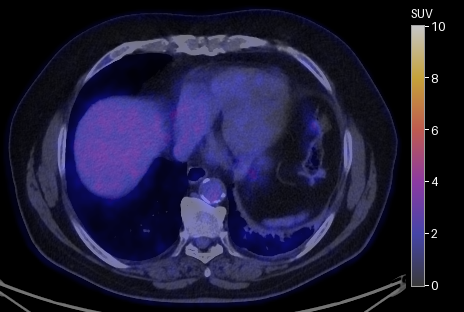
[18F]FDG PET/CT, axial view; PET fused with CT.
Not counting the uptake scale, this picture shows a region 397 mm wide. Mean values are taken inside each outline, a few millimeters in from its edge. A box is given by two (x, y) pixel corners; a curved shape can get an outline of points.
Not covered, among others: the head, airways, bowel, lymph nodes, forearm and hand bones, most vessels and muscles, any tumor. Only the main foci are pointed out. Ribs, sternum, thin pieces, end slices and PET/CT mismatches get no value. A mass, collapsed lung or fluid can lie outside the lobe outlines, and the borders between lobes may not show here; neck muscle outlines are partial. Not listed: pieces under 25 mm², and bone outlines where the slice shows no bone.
Lower chest and upper abdomen.
| Structure | Location | Uptake |
|---|---|---|
| liver | (75, 99)-(164, 195) | SUVmean 2.6 |
| left lower lobe | outline (229, 191) (238, 215) (256, 233) (283, 236) (309, 228) (312, 229) (311, 235) (297, 247) (278, 255) (261, 255) (241, 247) (230, 233) | SUVmean 1.4, below the liver |
| right lower lobe | (65, 126)-(186, 259) | SUVmean 0.7, well below the liver |
| right middle lobe | outline (142, 54) (163, 54) (168, 59) (145, 76) (131, 93) (112, 93) (90, 102) (75, 124) (70, 125) (82, 88) (99, 71) (125, 57) | SUVmean 0.5, well below the liver |
| spleen | (267, 217)-(294, 224) | - |
| myocardium | (218, 83)-(293, 158) | SUVmean 1.1, below the liver |
| left atrium | (204, 145)-(223, 161) | - |
| right atrium | (173, 98)-(207, 148) | SUVmean 2.3, similar to the liver |
| left ventricle | (226, 119)-(259, 142) | - |
| right ventricle | (191, 67)-(280, 120) | SUVmean 1.7, below the liver |
| aorta | (199, 177)-(224, 201) | SUVmean 2.1, below the liver |
| inferior vena cava | (173, 144)-(192, 161) | - |
| left deep back muscles | (212, 257)-(256, 279) | SUVmean 0.8 |
| right deep back muscles | (153, 259)-(200, 279) | SUVmean 0.9 |
| sternum | (187, 40)-(217, 54) | - |
| vertebrae (parts of two levels) | (182, 199)-(223, 238) and (186, 249)-(222, 262) and (204, 268)-(209, 276) | - |
| right ribs | outline (115, 49) (119, 57) (83, 83) (97, 62) and (58, 128)-(65, 177) and outline (77, 227) (104, 252) (128, 267) (115, 267) (101, 259) (87, 246) (78, 233) and (175, 234)-(185, 253) | - |
| left ribs | outline (295, 53) (307, 57) (320, 70) (330, 86) (331, 93) and (344, 133)-(351, 174) and outline (331, 216) (330, 223) (321, 238) (304, 254) (290, 260) (304, 248) and (222, 234)-(238, 255) | - |